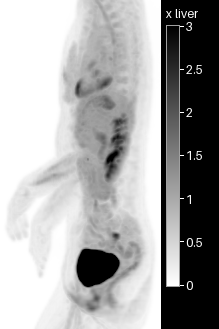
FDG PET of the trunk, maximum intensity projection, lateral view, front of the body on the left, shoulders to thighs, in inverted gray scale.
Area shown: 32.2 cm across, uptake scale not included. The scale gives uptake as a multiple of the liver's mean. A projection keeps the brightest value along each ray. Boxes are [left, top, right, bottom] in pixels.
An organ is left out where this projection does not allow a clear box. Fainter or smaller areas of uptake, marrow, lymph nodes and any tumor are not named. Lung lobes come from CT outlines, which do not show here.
The urinary bladder is at [75, 248, 119, 288], peak above 3 times the liver's mean, the top of the scale. The kidney region is at [96, 110, 129, 191], peak above 3 times the liver's mean, the top of the scale.
Further areas of uptake project over the abdomen or pelvis at [104, 257, 114, 266]; peak above 3 times the liver's mean, the top of the scale.